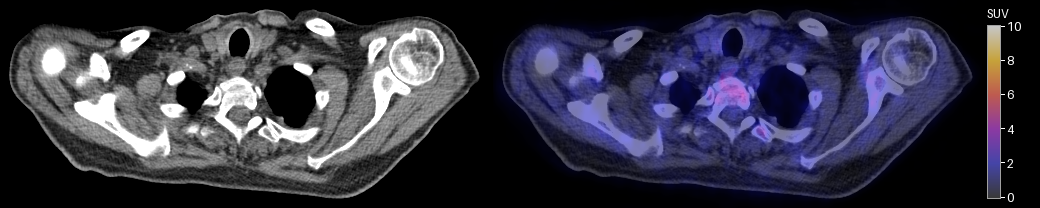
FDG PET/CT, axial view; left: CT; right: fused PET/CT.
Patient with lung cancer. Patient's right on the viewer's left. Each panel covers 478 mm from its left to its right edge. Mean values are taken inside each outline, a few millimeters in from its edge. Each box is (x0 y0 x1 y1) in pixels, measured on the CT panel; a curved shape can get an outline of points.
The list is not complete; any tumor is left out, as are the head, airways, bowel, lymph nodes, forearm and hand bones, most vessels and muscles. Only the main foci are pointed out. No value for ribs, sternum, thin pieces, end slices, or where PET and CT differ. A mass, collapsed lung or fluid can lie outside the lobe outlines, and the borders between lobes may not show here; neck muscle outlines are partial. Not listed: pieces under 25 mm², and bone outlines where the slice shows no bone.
Level of the thoracic inlet.
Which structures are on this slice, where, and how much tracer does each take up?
Left upper lobe (266 69 313 125): SUVmean about 0.6. Right upper lobe: (178 83 202 108). Left thyroid lobe at (250 37 261 56). The right thyroid lobe is at (217 36 227 56). Left deep back muscles, (245 133 274 162), SUVmean about 1.1. Right deep back muscles (200 124 233 157): SUVmean about 1.0. Left clavicle, (306 18 334 36), SUVmean about 0.9. The right clavicle is at (119 30 149 54), SUVmean about 0.9. The left humerus is at (389 28 443 85), SUVmean about 0.9. The right humerus is at (38 45 68 78), SUVmean about 1.1. The left scapula is at outline 379,38 384,38 385,44 376,54 373,64 388,66 410,91 406,95 393,93 387,108 373,126 341,155 338,152 319,166 313,166 308,156 321,157 338,149 373,117 375,99 368,54 370,44, SUVmean about 2.0. Right scapula, outline 99,95 117,96 113,104 115,116 136,135 147,140 152,136 159,139 165,128 167,152 164,154 163,148 158,146 151,154 143,154 75,110 75,103 and (74 53 109 86), SUVmean about 1.6. Vertebrae (parts of three levels), (220 76 251 89) and outline 248,87 256,99 254,108 232,105 224,115 242,129 248,123 257,124 238,143 230,129 209,115 220,109 226,93 and (249 116 261 123) and (258 126 277 142) and (202 129 208 134), SUVmean about 3.0. Right ribs: (168 72 184 85) and (205 89 220 103) and (162 104 184 116). Left ribs: (294 64 310 74) and (256 88 260 96) and (314 92 327 107) and outline 268,120 286,130 316,129 316,131 305,141 298,142 289,137 280,136 270,126.
Focal uptake in the lower neck or upper chest, near the midline, next to the spine, at (229 84 247 91): peak SUV 3.8 in this picture. At the edge of a vertebra, degenerative change or muscle can take up FDG; infection, inflammation or a tumor can look the same.